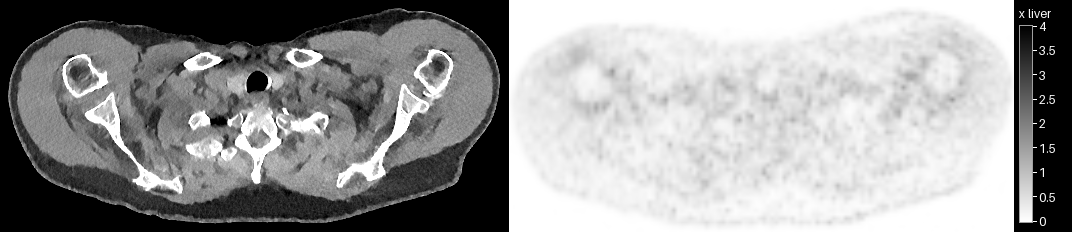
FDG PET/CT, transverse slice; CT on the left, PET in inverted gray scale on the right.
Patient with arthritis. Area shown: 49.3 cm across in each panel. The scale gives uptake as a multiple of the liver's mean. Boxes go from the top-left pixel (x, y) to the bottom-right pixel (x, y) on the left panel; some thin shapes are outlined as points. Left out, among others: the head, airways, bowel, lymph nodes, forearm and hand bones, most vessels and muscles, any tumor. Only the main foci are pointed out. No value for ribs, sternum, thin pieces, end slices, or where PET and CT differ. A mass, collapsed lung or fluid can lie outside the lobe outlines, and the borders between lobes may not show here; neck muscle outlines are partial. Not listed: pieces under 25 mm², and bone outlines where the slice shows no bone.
Lower neck and top of the chest.
The left thyroid lobe is at (269, 74) to (284, 90). The right thyroid lobe is at (228, 71) to (247, 95), mean uptake 0.6 times the liver's. Left deep back muscles, (264, 151) to (293, 179), mean uptake 0.5 times the liver's. Right deep back muscles, (219, 152) to (252, 181), mean uptake 0.4 times the liver's. Left clavicle (280, 48) to (319, 69): mean uptake 0.2 times the liver's. The right clavicle is at (186, 51) to (230, 69), mean uptake 0.2 times the liver's. The left humerus is at (417, 48) to (453, 99), mean uptake 0.3 times the liver's. The right humerus is at (62, 54) to (104, 96), mean uptake 0.3 times the liver's. The left scapula is at outline (404, 84) (428, 97) (428, 109) (415, 113) (405, 132) (391, 143) (380, 163) (382, 173) (376, 179) (368, 182) (357, 179) (338, 187) (341, 174) (367, 163) (391, 138) (397, 127) (398, 102), mean uptake 0.6 times the liver's. The right scapula is at outline (109, 93) (115, 100) (119, 138) (125, 149) (160, 180) (176, 179) (179, 192) (149, 190) (139, 184) (142, 176) (136, 163) (101, 124) (86, 118) (86, 108), mean uptake 0.6 times the liver's. Vertebrae (parts of two levels), (242, 110) to (276, 136) and (222, 136) to (247, 159) and outline (274, 139) (279, 140) (279, 145) (265, 154) (259, 166) (259, 182) (254, 182) (252, 176) (255, 170) (254, 160) (250, 153) (240, 149) (238, 145) (242, 143) (250, 146) (252, 150) (259, 151), mean uptake 0.6 times the liver's. The right ribs are at (188, 111) to (211, 128) and (228, 115) to (241, 124) and (185, 141) to (223, 156). Left rib at (277, 111) to (329, 134).